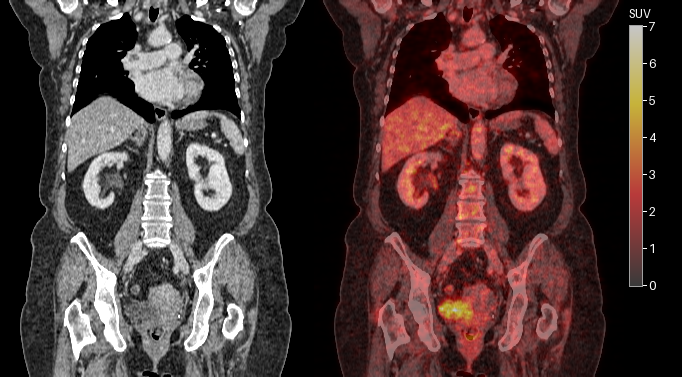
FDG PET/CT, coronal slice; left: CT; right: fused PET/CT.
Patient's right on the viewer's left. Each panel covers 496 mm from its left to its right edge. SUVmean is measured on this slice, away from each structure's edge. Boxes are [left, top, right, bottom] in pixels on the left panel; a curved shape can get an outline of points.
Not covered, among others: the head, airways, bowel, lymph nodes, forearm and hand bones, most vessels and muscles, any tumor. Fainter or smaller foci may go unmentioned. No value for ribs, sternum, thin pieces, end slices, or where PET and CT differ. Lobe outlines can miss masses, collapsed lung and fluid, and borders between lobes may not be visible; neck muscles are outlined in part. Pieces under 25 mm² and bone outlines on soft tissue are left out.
The plane lies in the middle of the trunk.
Left adrenal gland at [179, 131, 182, 140]. The right adrenal gland is at [128, 135, 143, 145]. Urinary bladder [125, 302, 143, 316]: peak over SUV 7, where the scale ends. The left kidney is at [186, 143, 231, 211], SUVmean about 2.5. Right kidney [83, 152, 126, 207]: SUVmean about 2.5. Liver, [67, 96, 142, 172], SUVmean about 2.6. Left lower lobe [172, 73, 239, 117]: SUVmean about 0.3. Right lower lobe [71, 62, 153, 121]: SUVmean about 0.6. Right middle lobe at [88, 60, 127, 76]. Left upper lobe [176, 15, 231, 80]: SUVmean about 0.6. The right upper lobe is at [83, 13, 136, 61], SUVmean about 0.5. Spleen outline 200,111 209,114 223,114 234,122 241,133 242,147 244,148 242,153 236,153 230,145 228,137 221,130 219,117 207,115 206,117 184,119 188,114 199,113: SUVmean about 1.9. Stomach [176, 118, 205, 130]: SUVmean about 1.3. Right thyroid lobe: [143, 0, 149, 8]. Myocardium [181, 71, 203, 102]: SUVmean about 1.5. The left atrium is at [137, 68, 180, 102], SUVmean about 1.9. Aorta [156, 120, 170, 160] and [149, 30, 170, 46]: SUVmean about 2.1. Right iliac artery: [125, 255, 142, 265]. Left iliac vein [168, 240, 188, 273]: SUVmean about 1.9. The right iliac vein is at [129, 240, 142, 260] and [124, 264, 131, 271], SUVmean about 1.3. Inferior vena cava at [139, 122, 145, 136]. The portal and splenic vein is at [211, 133, 215, 138]. Pulmonary artery [126, 43, 180, 68]: SUVmean about 2.0. The left gluteus medius is at [218, 242, 252, 303], SUVmean about 1.1. Right gluteus medius [56, 246, 83, 308]: SUVmean about 1.0. The left gluteus minimus is at [212, 279, 223, 301]. Right gluteus minimus [78, 263, 96, 301]: SUVmean about 0.9. The left psoas is at [170, 184, 192, 254], SUVmean about 1.1. Left iliopsoas: [195, 249, 211, 267]. The right iliopsoas is at outline 137,193 139,193 141,206 138,233 128,254 117,266 117,271 110,271 96,260 94,253 97,251 109,259 115,258 114,242 130,211 132,199, SUVmean about 1.1. The left ilium, acetabulum and ischium are at outline 225,233 231,234 233,237 221,249 212,268 210,290 213,303 207,319 205,340 193,350 186,350 184,341 192,333 194,311 199,297 199,289 193,274 195,270 202,268 213,258 218,240, SUVmean about 1.4. Right ilium, acetabulum and ischium, outline 77,233 84,234 97,262 114,274 112,290 114,305 116,306 117,329 125,343 123,350 115,350 111,341 104,335 105,326 99,318 99,313 94,305 97,288 96,272 82,249 73,241 70,241, SUVmean about 1.3. Left clavicle at [196, 0, 206, 5]. Right clavicle at [107, 0, 116, 5]. Left femur, [222, 304, 242, 338], SUVmean about 1.1. Right femur, [64, 300, 94, 359], SUVmean about 1.1. The left humerus is at [234, 0, 256, 16], SUVmean about 0.9. Right humerus, [57, 0, 76, 12], SUVmean about 1.4. Left scapula: [225, 0, 228, 5]. The vertebrae (parts of five levels) are at [146, 171, 164, 177] and [145, 180, 169, 198] and [141, 201, 170, 218] and [142, 223, 170, 241] and [150, 244, 163, 245], SUVmean about 2.5. The right ribs are at [109, 13, 121, 20] and [92, 24, 98, 29] and [82, 39, 86, 44] and [78, 51, 83, 57] and [76, 66, 80, 72] and [73, 79, 77, 87] and [70, 96, 73, 104] and [66, 116, 69, 125] and [62, 143, 65, 151] and [61, 173, 64, 179]. Left ribs at [191, 17, 204, 22] and [214, 26, 220, 31] and [225, 38, 229, 42] and [228, 49, 233, 55] and [232, 60, 236, 68] and [234, 73, 239, 82] and [235, 88, 239, 97] and [240, 113, 244, 121] and [245, 139, 246, 145] and [245, 171, 247, 175].
On PET there is increased uptake at [124, 302, 156, 318], in or next to the urinary bladder (peak over SUV 7, where the scale ends).